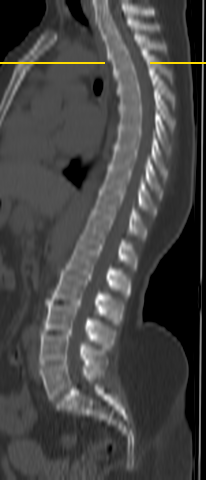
Sagittal CT along the spine; the yellow line, broken over the vertebra, marks the level of the next picture.
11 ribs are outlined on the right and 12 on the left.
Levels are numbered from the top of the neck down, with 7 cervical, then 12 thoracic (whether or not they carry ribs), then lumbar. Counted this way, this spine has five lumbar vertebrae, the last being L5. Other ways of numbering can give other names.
The line runs through the body of T4.
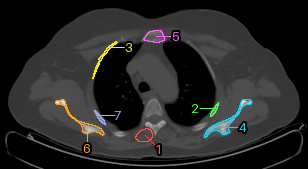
Transverse CT slice, bone window.
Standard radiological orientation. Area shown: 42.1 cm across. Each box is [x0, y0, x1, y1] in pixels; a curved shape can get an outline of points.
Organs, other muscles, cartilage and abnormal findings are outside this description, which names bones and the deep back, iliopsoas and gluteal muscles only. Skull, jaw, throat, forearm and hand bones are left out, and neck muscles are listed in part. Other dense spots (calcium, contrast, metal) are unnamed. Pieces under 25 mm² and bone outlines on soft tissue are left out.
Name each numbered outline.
1: right deep back muscles
2: left 3rd rib
3: right 2nd rib
4: left scapula
5: sternum
6: right scapula
7: right 3rd rib
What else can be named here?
T4 vertebra: [145, 99, 162, 117] and [145, 122, 165, 133]
Left 2nd rib: [188, 41, 214, 79]
Left 4th rib: [193, 123, 206, 130]
Right 4th rib: [112, 132, 125, 136]
Left deep back muscles: [158, 127, 176, 140]